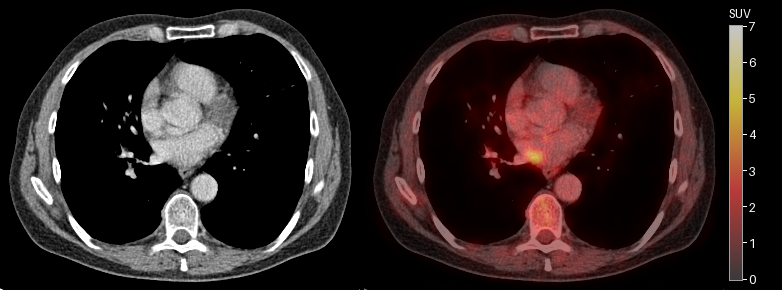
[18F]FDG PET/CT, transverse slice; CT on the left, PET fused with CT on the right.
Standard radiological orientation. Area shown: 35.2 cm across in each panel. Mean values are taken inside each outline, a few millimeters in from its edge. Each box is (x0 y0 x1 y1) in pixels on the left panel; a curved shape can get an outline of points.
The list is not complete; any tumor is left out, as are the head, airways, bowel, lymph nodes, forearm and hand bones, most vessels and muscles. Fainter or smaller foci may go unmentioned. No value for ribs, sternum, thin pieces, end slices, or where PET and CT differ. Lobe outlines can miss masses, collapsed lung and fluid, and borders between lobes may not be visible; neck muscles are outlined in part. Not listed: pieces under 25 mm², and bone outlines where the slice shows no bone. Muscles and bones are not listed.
Chest.
[{"structure": "left lower lobe", "location": "(201 109 308 248)", "uptake": "SUVmean about 0.2"}, {"structure": "right lower lobe", "location": "(55 100 180 243) and (129 141 142 153)", "uptake": "SUVmean about 0.2"}, {"structure": "right middle lobe", "location": "(61 58 163 145)", "uptake": "SUVmean about 0.4"}, {"structure": "left upper lobe", "location": "(177 35 308 139)", "uptake": "SUVmean about 0.3"}, {"structure": "right upper lobe", "location": "(87 40 180 62)"}, {"structure": "myocardium", "location": "(206 95 237 126)"}, {"structure": "left atrium", "location": "(155 123 217 165)", "uptake": "SUVmean about 2.1"}, {"structure": "right atrium", "location": "(138 83 160 131)", "uptake": "SUVmean about 1.9"}, {"structure": "right ventricle", "location": "(170 63 217 100)", "uptake": "SUVmean about 1.2"}, {"structure": "aorta", "location": "(160 97 199 126) and (190 174 217 202)", "uptake": "SUVmean about 1.8"}]